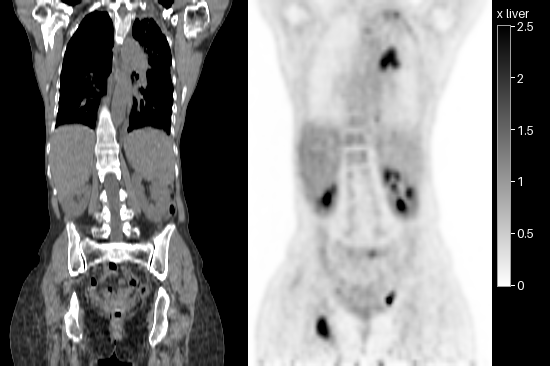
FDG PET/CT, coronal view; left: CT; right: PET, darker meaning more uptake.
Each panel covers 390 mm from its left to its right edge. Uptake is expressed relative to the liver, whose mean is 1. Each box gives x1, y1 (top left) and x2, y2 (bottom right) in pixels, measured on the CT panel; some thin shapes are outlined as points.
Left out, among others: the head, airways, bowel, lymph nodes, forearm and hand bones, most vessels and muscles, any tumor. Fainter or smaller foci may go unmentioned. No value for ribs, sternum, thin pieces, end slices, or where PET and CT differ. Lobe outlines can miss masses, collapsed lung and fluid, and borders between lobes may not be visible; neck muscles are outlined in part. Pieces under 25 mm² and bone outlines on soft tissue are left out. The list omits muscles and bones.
The plane lies in the middle of the trunk.
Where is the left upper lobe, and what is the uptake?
At x1=132 y1=19 x2=170 y2=68; mean uptake 0.5 times the liver's.
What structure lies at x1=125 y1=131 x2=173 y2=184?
Spleen, mean uptake 0.8 times the liver's.
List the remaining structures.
Right upper lobe: x1=61 y1=9 x2=113 y2=74; mean uptake 0.3 times the liver's
Pulmonary artery: x1=141 y1=63 x2=145 y2=80
Right lower lobe: x1=56 y1=59 x2=110 y2=127; mean uptake 0.3 times the liver's
Liver: x1=51 y1=125 x2=94 y2=202; mean uptake on this slice 1.0 times the whole liver's mean
Aorta: x1=111 y1=41 x2=140 y2=124; mean uptake 0.8 times the liver's
Left kidney: x1=133 y1=175 x2=169 y2=221; mean uptake 1.5 times the liver's
Left lower lobe: x1=127 y1=69 x2=173 y2=134; mean uptake 0.3 times the liver's
Right kidney: x1=61 y1=188 x2=89 y2=215; mean uptake 1.4 times the liver's
On PET there is increased uptake at x1=137 y1=172 x2=142 y2=180, x1=149 y1=200 x2=157 y2=212 and x1=159 y1=191 x2=162 y2=196, in or next to the left kidney (highest among them: peak over 2.5 x liver, where the scale ends). Increased uptake in or close to the right kidney lies at x1=73 y1=191 x2=83 y2=205; peak over 2.5 x liver, where the scale ends.
A focus of increased uptake lies in the chest, left of the midline, next to the left upper lobe and the aorta, at x1=133 y1=47 x2=151 y2=71; peak over 2.5 x liver, where the scale ends. There is a focus of increased uptake in the right ischium (peak over 2.5 x liver, where the scale ends), at x1=69 y1=319 x2=80 y2=337.
There is increased uptake outside the named organs at x1=138 y1=297 x2=143 y2=302 (peak over 2.5 x liver, where the scale ends).